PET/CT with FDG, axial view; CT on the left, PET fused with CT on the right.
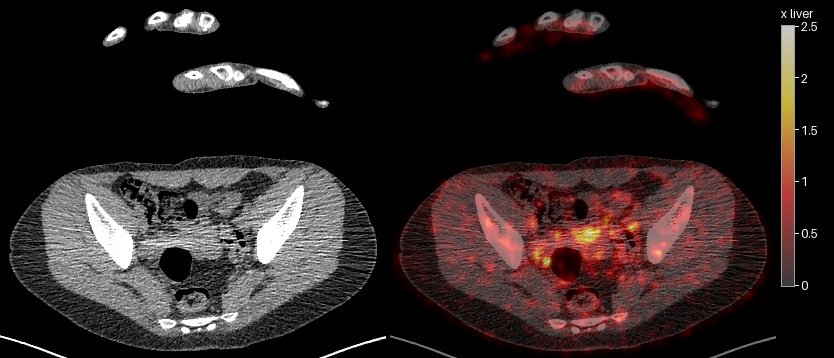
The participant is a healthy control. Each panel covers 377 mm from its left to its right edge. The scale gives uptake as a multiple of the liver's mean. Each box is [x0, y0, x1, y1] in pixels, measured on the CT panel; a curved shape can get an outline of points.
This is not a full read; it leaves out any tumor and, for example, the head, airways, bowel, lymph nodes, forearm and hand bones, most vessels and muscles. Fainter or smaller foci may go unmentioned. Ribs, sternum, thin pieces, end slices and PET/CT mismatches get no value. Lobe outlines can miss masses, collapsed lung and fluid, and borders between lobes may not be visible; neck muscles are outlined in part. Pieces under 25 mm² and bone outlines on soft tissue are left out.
The slice passes through the pelvis.
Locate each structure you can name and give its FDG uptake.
[{"structure": "left external iliac artery", "location": "[242, 203, 251, 212]"}, {"structure": "right external iliac artery", "location": "[135, 209, 141, 216]"}, {"structure": "left external iliac vein", "location": "[239, 212, 249, 229]"}, {"structure": "right external iliac vein", "location": "[139, 217, 146, 231]"}, {"structure": "left gluteus maximus", "location": "outline 335,244 337,259 325,277 279,303 260,319 242,322 242,312 273,278 298,269", "uptake": "about 0.2 x liver"}, {"structure": "right gluteus maximus", "location": "outline 53,263 75,264 125,287 148,306 158,329 146,328 128,314 64,285 56,277", "uptake": "about 0.2 x liver"}, {"structure": "left gluteus medius", "location": "[278, 181, 340, 269]", "uptake": "about 0.3 x liver"}, {"structure": "right gluteus medius", "location": "[44, 193, 89, 263]", "uptake": "about 0.3 x liver"}, {"structure": "left gluteus minimus", "location": "outline 312,184 318,186 314,217 302,237 290,245 303,214 304,195", "uptake": "about 0.3 x liver"}, {"structure": "right gluteus minimus", "location": "outline 72,190 80,197 89,229 108,255 108,260 85,245 79,236 67,199", "uptake": "about 0.3 x liver"}, {"structure": "left iliopsoas muscle", "location": "[249, 172, 300, 223]", "uptake": "about 0.3 x liver"}, {"structure": "right iliopsoas muscle", "location": "[84, 182, 140, 231]", "uptake": "about 0.2 x liver"}, {"structure": "left iliac bone", "location": "[256, 186, 303, 263]", "uptake": "about 0.5 x liver"}, {"structure": "right iliac bone", "location": "[85, 193, 132, 268]", "uptake": "about 0.6 x liver"}, {"structure": "sacrum", "location": "[181, 317, 217, 333] and [159, 320, 175, 328] and [221, 314, 237, 320]"}]